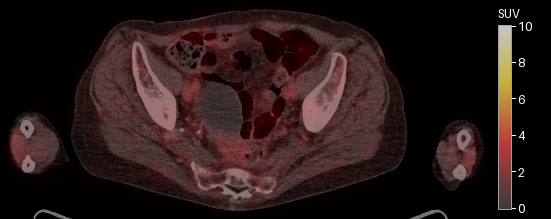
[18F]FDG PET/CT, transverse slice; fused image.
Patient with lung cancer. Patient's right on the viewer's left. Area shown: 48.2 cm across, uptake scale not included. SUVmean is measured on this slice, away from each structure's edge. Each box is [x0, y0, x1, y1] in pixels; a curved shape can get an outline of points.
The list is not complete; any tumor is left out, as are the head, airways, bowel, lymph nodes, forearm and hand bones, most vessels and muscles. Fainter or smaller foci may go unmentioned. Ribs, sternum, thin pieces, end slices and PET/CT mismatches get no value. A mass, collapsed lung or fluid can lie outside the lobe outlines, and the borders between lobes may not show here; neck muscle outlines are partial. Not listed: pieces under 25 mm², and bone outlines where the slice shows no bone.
Pelvis.
The left iliac artery is at [289, 75, 294, 85]. Right iliac artery: [184, 80, 199, 90]. Left external iliac vein at [284, 85, 296, 97]. Right iliac vein: [183, 86, 191, 101]. The left gluteus maximus is at outline 375,120 379,126 379,144 373,153 357,161 327,168 293,187 280,187 281,180 301,163 327,146 353,137, SUVmean 0.7. The right gluteus maximus is at outline 103,115 124,131 166,152 188,172 196,190 184,188 160,171 113,151 100,130, SUVmean 0.7. Left gluteus medius, outline 367,62 376,66 382,82 377,119 356,134 327,142 327,135 366,93 369,84, SUVmean 0.8. Right gluteus medius, outline 109,52 114,55 112,84 132,113 154,134 152,136 118,121 101,105 95,77 101,58, SUVmean 0.8. Left gluteus minimus [334, 57, 363, 122]: SUVmean 0.8. Right gluteus minimus, outline 121,48 128,52 132,85 145,108 146,117 133,108 118,84 115,65, SUVmean 0.8. Left iliopsoas outline 338,42 343,42 343,47 334,52 322,79 306,93 298,93 295,77 316,66 329,48: SUVmean 0.8. Right iliopsoas, [146, 49, 180, 91], SUVmean 0.8. Left ilium, [303, 52, 346, 131], SUVmean 1.2. Right ilium [132, 42, 176, 130]: SUVmean 1.2. Sacrum [192, 163, 276, 198]: SUVmean 0.9.